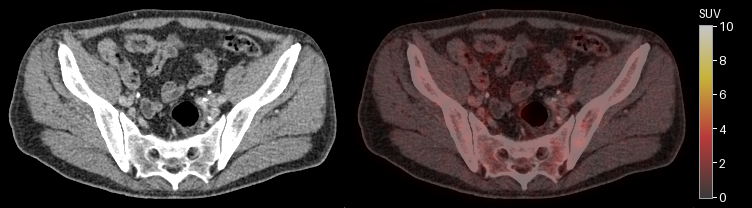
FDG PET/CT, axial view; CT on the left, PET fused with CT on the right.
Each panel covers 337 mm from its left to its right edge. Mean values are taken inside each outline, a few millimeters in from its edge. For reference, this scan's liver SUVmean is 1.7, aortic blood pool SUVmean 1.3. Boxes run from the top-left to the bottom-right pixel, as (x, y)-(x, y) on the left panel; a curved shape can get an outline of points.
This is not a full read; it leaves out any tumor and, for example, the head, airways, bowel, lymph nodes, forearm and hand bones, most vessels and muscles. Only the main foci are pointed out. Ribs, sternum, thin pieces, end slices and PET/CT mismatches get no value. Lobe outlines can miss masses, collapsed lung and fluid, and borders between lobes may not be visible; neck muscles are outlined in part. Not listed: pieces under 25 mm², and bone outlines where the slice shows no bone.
Pelvic level.
[{"structure": "left iliac artery", "location": "(219, 94)-(226, 102)"}, {"structure": "right iliac artery", "location": "(119, 94)-(126, 104)"}, {"structure": "left iliac vein", "location": "(208, 96)-(219, 105)"}, {"structure": "right iliac vein", "location": "(125, 96)-(132, 105)"}, {"structure": "left deep back muscles", "location": "(182, 179)-(201, 190)"}, {"structure": "right deep back muscles", "location": "(144, 177)-(169, 189)", "uptake": "SUVmean about 0.7"}, {"structure": "left gluteus maximus", "location": "outline (288, 139) (306, 139) (309, 147) (301, 155) (262, 165) (223, 184) (217, 182) (220, 174) (251, 149)", "uptake": "SUVmean about 0.6"}, {"structure": "right gluteus maximus", "location": "outline (43, 129) (67, 134) (112, 160) (133, 185) (57, 155) (43, 144) (40, 138)", "uptake": "SUVmean about 0.6"}, {"structure": "left gluteus medius", "location": "outline (314, 62) (323, 68) (318, 121) (298, 132) (267, 136) (244, 145) (257, 126) (299, 93)", "uptake": "SUVmean about 0.6"}, {"structure": "right gluteus medius", "location": "outline (33, 56) (41, 59) (42, 75) (52, 92) (98, 129) (99, 144) (87, 141) (69, 128) (42, 122) (33, 115) (27, 96) (27, 68)", "uptake": "SUVmean about 0.6"}, {"structure": "left gluteus minimus", "location": "outline (304, 53) (312, 57) (312, 65) (300, 87) (283, 104) (262, 113) (262, 106) (284, 90) (293, 75) (297, 57)", "uptake": "SUVmean about 0.6"}, {"structure": "right gluteus minimus", "location": "outline (48, 46) (55, 51) (62, 81) (86, 103) (89, 112) (83, 112) (57, 92) (43, 61)", "uptake": "SUVmean about 0.6"}, {"structure": "left iliopsoas", "location": "(224, 42)-(287, 101)", "uptake": "SUVmean about 0.7"}, {"structure": "right iliopsoas", "location": "(67, 37)-(119, 101)", "uptake": "SUVmean about 0.8"}, {"structure": "left ilium", "location": "outline (296, 43) (300, 50) (283, 90) (256, 109) (226, 164) (219, 169) (220, 143) (231, 109) (264, 84) (285, 51)", "uptake": "SUVmean about 1.1"}, {"structure": "right ilium", "location": "outline (60, 45) (70, 49) (87, 85) (118, 113) (127, 170) (117, 164) (110, 152) (93, 108) (63, 81)", "uptake": "SUVmean about 1.1"}, {"structure": "sacrum", "location": "(120, 116)-(224, 189)", "uptake": "SUVmean about 1.2"}]